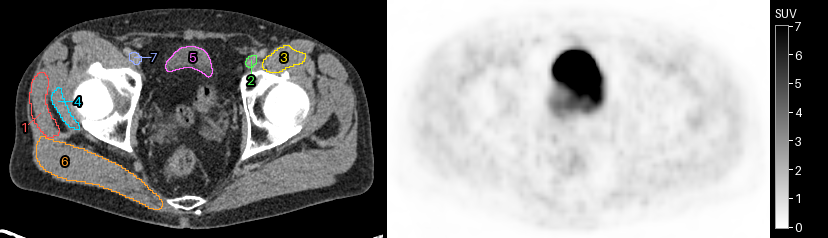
PET/CT with FDG, axial slice; CT on the left, PET in inverted gray scale on the right.
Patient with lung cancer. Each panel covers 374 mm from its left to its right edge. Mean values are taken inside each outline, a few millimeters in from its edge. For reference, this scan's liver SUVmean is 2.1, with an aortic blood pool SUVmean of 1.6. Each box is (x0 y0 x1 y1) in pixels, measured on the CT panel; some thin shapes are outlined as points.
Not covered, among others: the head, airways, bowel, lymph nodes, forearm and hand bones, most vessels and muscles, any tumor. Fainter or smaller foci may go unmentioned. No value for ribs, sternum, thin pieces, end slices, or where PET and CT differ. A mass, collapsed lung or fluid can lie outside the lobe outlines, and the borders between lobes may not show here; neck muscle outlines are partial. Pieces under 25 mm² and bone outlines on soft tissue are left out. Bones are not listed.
The slice passes through the pelvis.
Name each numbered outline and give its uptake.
1: right gluteus medius, SUVmean 1.0
2: left external iliac or femoral vein
3: left iliopsoas, SUVmean 1.1
4: right gluteus minimus, SUVmean 1.1
5: urinary bladder, peak above SUV 7, the top of the scale
6: right gluteus maximus, SUVmean 0.8
7: right external iliac or femoral vein
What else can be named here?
Left external iliac or femoral artery: (257 48 265 57)
Right external iliac or femoral artery: (123 47 130 54)
Left gluteus maximus: (216 142 353 208); SUVmean 0.9
Left gluteus medius: (317 93 350 146); SUVmean 0.9
Left gluteus minimus: (305 79 332 135); SUVmean 1.1
Right iliopsoas: (79 36 127 66); SUVmean 1.0
Increased uptake in or close to the urinary bladder lies at (165 49 216 111); peak above SUV 7, the top of the scale.